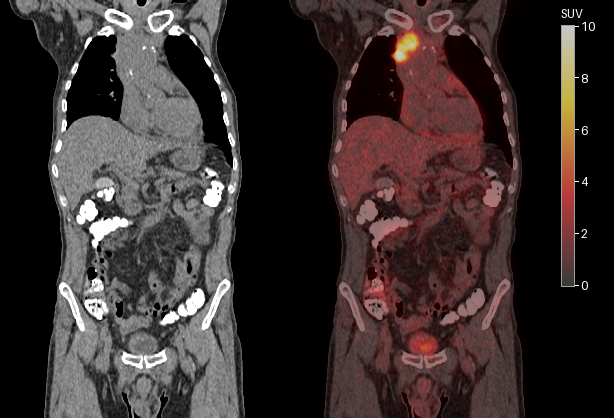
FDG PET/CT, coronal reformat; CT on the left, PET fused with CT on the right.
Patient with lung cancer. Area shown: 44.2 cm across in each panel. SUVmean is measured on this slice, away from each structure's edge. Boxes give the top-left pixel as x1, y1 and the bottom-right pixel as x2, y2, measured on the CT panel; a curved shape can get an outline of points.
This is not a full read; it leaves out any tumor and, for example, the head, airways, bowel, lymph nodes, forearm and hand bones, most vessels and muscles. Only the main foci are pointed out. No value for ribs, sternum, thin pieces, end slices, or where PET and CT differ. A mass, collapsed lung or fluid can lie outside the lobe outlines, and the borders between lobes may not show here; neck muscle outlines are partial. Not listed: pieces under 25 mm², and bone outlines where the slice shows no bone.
The plane lies in the middle of the trunk.
The urinary bladder is at x1=128 y1=334 x2=157 y2=353, peak SUV 4.8 in this picture. Liver, x1=57 y1=116 x2=173 y2=209, SUVmean about 1.7. The left lower lobe is at outline 219,118 222,120 226,138 229,142 231,164 224,151 225,148 220,143 205,140 205,133, SUVmean about 0.3, well below the liver. The right lower lobe is at x1=66 y1=103 x2=104 y2=126, SUVmean about 0.3, well below the liver. Right middle lobe, x1=66 y1=84 x2=121 y2=119, SUVmean about 0.4, well below the liver. Left upper lobe x1=164 y1=36 x2=221 y2=132: SUVmean about 0.4, well below the liver. The right upper lobe is at x1=69 y1=36 x2=120 y2=89, SUVmean about 0.4, well below the liver. The pancreas is at x1=115 y1=184 x2=139 y2=215 and x1=160 y1=167 x2=185 y2=181, SUVmean about 1.4, below the liver. Stomach x1=170 y1=146 x2=200 y2=170: SUVmean about 1.4, below the liver. Left thyroid lobe x1=140 y1=6 x2=151 y2=16: SUVmean about 0.8, below the liver. The right thyroid lobe is at x1=125 y1=0 x2=139 y2=16. Myocardium, outline 174,96 192,99 200,111 201,125 192,138 177,138 158,128 155,119 156,114 164,126 169,127 180,135 188,135 193,132 196,125 196,114 193,107 187,102 172,102 168,100 168,97, SUVmean about 1.2, below the liver. Right atrium x1=121 y1=94 x2=153 y2=132: SUVmean about 1.5, similar to the liver. The left ventricle is at x1=155 y1=99 x2=195 y2=134, SUVmean about 1.2, below the liver. Aorta x1=132 y1=47 x2=160 y2=100: SUVmean about 1.4, below the liver. Left femoral artery at x1=188 y1=356 x2=193 y2=368. Left external iliac or femoral artery: x1=179 y1=324 x2=184 y2=336. Right external iliac or femoral artery: x1=101 y1=324 x2=107 y2=342. Right femoral artery: x1=96 y1=352 x2=100 y2=366. Left external iliac or femoral vein, x1=174 y1=334 x2=187 y2=366, SUVmean about 1.2, below the liver. The right external iliac or femoral vein is at x1=101 y1=334 x2=110 y2=366, SUVmean about 1.2, below the liver. Portal and splenic vein, outline 110,163 115,163 118,170 129,176 138,186 125,183 114,171 109,170 and x1=154 y1=178 x2=163 y2=185, SUVmean about 1.4, below the liver. Pulmonary artery x1=149 y1=67 x2=171 y2=89: SUVmean about 1.4, below the liver. Left gluteus minimus at x1=218 y1=300 x2=225 y2=314. Right gluteus minimus at x1=63 y1=300 x2=70 y2=323. Left iliopsoas x1=183 y1=296 x2=212 y2=363: SUVmean about 0.8. Right iliopsoas x1=77 y1=309 x2=100 y2=361: SUVmean about 0.6. The left ilium is at outline 222,279 227,279 229,286 220,296 207,327 203,329 203,319 207,316, SUVmean about 1.2. Left pubic bone x1=144 y1=351 x2=165 y2=368: SUVmean about 1.4. Right ilium outline 60,283 65,283 72,292 79,313 79,320 82,322 82,329 80,329 73,316 68,300 59,290: SUVmean about 1.0. Right pubic bone x1=122 y1=352 x2=142 y2=368: SUVmean about 1.3. The left clavicle is at x1=147 y1=9 x2=172 y2=31, SUVmean about 1.1. The right clavicle is at x1=105 y1=9 x2=131 y2=29, SUVmean about 1.1. Right ribs: x1=97 y1=24 x2=112 y2=36 and x1=85 y1=37 x2=90 y2=48 and x1=71 y1=64 x2=77 y2=74 and x1=65 y1=81 x2=70 y2=89 and x1=62 y1=101 x2=65 y2=111 and x1=61 y1=120 x2=65 y2=132 and x1=55 y1=141 x2=60 y2=151 and x1=52 y1=165 x2=57 y2=175 and x1=60 y1=195 x2=65 y2=205. Left ribs: x1=169 y1=26 x2=183 y2=35 and x1=189 y1=36 x2=196 y2=44 and x1=203 y1=58 x2=209 y2=66 and x1=214 y1=75 x2=218 y2=83 and x1=221 y1=92 x2=225 y2=102 and x1=223 y1=112 x2=228 y2=125 and x1=228 y1=133 x2=234 y2=145 and x1=233 y1=157 x2=235 y2=170 and x1=228 y1=184 x2=234 y2=192.
Increased uptake in or close to the urinary bladder lies at x1=140 y1=343 x2=149 y2=350; peak SUV 4.8 in this picture.
Focal uptake in the chest, right of the midline, next to the right upper lobe, at x1=112 y1=30 x2=140 y2=63: peak over SUV 10, where the scale ends.